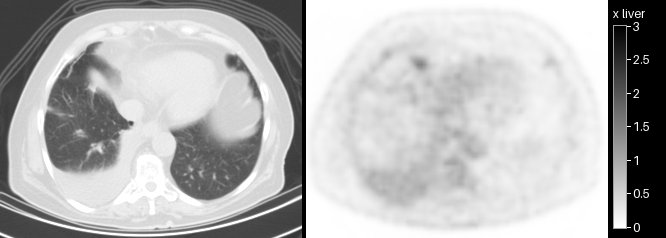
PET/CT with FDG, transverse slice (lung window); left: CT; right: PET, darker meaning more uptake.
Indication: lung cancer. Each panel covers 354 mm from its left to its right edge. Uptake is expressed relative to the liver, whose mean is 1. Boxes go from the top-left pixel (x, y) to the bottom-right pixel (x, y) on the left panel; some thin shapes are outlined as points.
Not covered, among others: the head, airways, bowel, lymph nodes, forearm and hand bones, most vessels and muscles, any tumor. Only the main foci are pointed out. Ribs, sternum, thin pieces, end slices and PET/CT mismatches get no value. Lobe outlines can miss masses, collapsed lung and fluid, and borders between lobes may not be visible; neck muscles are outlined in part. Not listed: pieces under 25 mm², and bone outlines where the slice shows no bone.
Thoracic level.
Structures:
- Left lower lobe: (170, 112) to (264, 199) and (248, 77) to (262, 111); mean uptake 0.3 times the liver's
- Right lower lobe: (44, 81) to (133, 176); mean uptake 0.4 times the liver's
- Right middle lobe: (56, 40) to (120, 96)
- Left upper lobe: (225, 54) to (253, 78)
- Myocardium: (169, 64) to (215, 119)
- Right atrium: (132, 85) to (137, 92)
- Right ventricle: (141, 51) to (208, 95); mean uptake 0.6 times the liver's
- Aorta: (152, 133) to (175, 156); mean uptake 0.8 times the liver's
- Inferior vena cava: (120, 99) to (143, 120); mean uptake 0.8 times the liver's
- Left deep back muscles: (156, 198) to (193, 214); mean uptake 0.3 times the liver's
- Right deep back muscles: (112, 199) to (148, 215); mean uptake 0.4 times the liver's
- Vertebrae (parts of two levels): (128, 155) to (175, 202) and (149, 200) to (154, 213); mean uptake 0.9 times the liver's
- Right ribs: (46, 57) to (66, 88) and (38, 110) to (42, 133) and (43, 153) to (53, 178) and (115, 180) to (135, 202) and (70, 200) to (93, 212)
- Left ribs: (260, 85) to (267, 103) and (263, 120) to (269, 140) and (234, 173) to (255, 194) and (166, 179) to (198, 204)